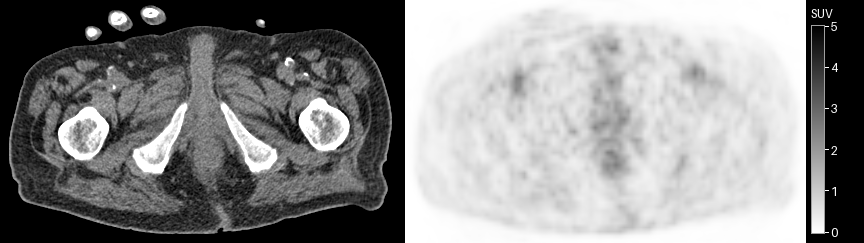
18F-FDG PET/CT, transverse slice; CT on the left, PET in inverted gray scale on the right.
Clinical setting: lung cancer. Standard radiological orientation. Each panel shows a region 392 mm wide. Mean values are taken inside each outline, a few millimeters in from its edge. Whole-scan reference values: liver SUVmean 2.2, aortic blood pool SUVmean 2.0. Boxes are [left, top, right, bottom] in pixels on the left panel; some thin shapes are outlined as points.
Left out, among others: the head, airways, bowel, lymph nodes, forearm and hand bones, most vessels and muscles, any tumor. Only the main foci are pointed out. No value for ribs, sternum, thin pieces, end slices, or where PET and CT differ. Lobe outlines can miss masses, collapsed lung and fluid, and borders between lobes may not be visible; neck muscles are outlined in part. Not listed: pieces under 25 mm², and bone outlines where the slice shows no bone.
Pelvic level.
[{"structure": "left gluteus maximus", "location": "[254, 161, 358, 204]", "uptake": "SUVmean 0.7"}, {"structure": "right gluteus maximus", "location": "[60, 175, 179, 212]", "uptake": "SUVmean 0.8"}, {"structure": "left iliopsoas", "location": "[295, 88, 316, 106]", "uptake": "SUVmean 1.0"}, {"structure": "right iliopsoas", "location": "[92, 90, 111, 110]", "uptake": "SUVmean 0.9"}, {"structure": "left inferior pubic (ischiopubic) ramus and ischium", "location": "outline 222,102 248,133 274,148 276,158 270,167 257,172 249,169 242,150 232,137 220,107", "uptake": "SUVmean 0.6"}, {"structure": "right inferior pubic (ischiopubic) ramus and ischium", "location": "outline 185,102 187,107 181,127 168,151 164,169 145,172 135,161 135,148 144,147 157,138 171,123 177,108", "uptake": "SUVmean 0.8"}, {"structure": "left femur", "location": "[298, 98, 349, 151]", "uptake": "SUVmean 0.6"}, {"structure": "right femur", "location": "[58, 107, 108, 160]", "uptake": "SUVmean 0.6"}]